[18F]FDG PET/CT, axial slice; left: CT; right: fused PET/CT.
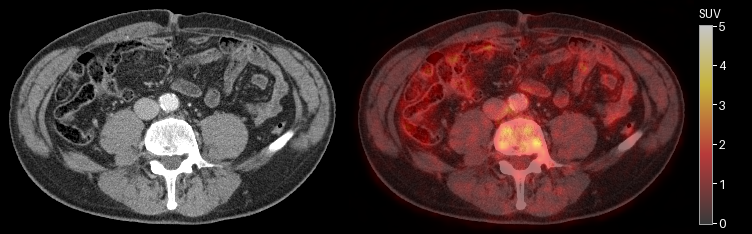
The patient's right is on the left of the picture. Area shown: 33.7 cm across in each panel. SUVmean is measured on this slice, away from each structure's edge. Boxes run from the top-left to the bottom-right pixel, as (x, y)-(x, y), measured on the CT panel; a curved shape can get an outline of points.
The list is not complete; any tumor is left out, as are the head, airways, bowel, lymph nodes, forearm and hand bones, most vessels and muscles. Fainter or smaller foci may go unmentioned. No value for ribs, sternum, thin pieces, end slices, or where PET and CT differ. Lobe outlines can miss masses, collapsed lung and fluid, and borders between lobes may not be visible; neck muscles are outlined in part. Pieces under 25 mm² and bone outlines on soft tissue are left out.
Lower abdomen, at the iliac crests.
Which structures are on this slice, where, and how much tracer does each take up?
Outlined structures:
Aorta: (161, 94)-(177, 110)
Inferior vena cava: (134, 97)-(159, 118); SUVmean 1.4
Left deep back muscles: (180, 171)-(237, 213); SUVmean 0.8
Right deep back muscles: (100, 172)-(165, 211); SUVmean 0.8
Left psoas: (201, 114)-(245, 158); SUVmean 0.9
Right psoas: (101, 111)-(142, 161); SUVmean 1.0
Left ilium: (260, 129)-(293, 154)
Vertebra: outline (166, 119) (182, 120) (191, 126) (200, 158) (211, 165) (198, 167) (194, 162) (191, 171) (181, 171) (176, 175) (174, 208) (167, 207) (166, 179) (152, 171) (150, 162) (174, 171) (190, 154) (188, 151) (157, 154) (146, 148) (147, 129) (152, 123); SUVmean 2.3